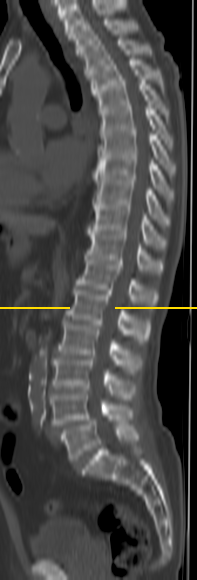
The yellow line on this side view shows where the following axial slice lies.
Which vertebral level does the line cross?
The line crosses the L1 vertebral body.
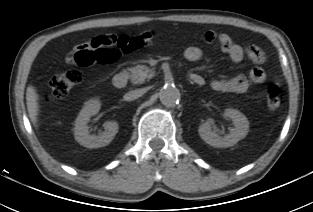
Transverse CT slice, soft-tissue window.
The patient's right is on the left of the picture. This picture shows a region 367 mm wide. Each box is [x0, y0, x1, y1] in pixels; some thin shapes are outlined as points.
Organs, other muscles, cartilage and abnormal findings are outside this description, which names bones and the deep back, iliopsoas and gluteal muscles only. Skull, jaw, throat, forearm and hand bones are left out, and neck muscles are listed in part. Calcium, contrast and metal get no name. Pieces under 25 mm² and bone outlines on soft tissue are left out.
L1 at [126, 110, 186, 162]. Left rib 10 at [281, 118, 289, 139]. Left rib 11: [237, 164, 253, 174]. Left rib 12 at [195, 160, 209, 168]. Right rib 10 at [23, 115, 30, 132]. Right rib 11: [61, 165, 75, 174]. Right rib 12 at [105, 161, 118, 168]. The left paraspinal muscles are at [164, 159, 223, 189]. The right paraspinal muscles are at [91, 162, 152, 191].